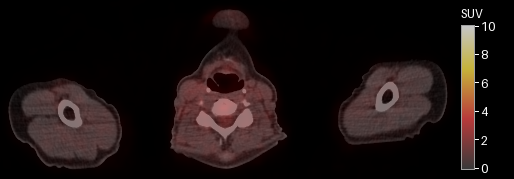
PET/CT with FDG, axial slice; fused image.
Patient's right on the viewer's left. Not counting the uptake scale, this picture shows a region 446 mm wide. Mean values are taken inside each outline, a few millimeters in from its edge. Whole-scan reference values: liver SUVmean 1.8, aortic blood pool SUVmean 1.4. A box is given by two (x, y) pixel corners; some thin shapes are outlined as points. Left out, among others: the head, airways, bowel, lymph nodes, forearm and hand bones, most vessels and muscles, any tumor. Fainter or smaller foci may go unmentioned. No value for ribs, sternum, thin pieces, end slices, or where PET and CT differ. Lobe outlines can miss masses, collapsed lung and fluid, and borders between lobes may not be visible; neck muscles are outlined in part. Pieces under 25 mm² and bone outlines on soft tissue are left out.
Level of the middle cervical spine.
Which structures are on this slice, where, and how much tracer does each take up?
| Structure | Location | Uptake |
|---|---|---|
| left deep back muscles (part) | (234, 135)-(246, 148) | - |
| right deep back muscles (part) | (203, 141)-(213, 148) | - |
| left humerus | (376, 81)-(398, 110) | SUVmean 0.5 |
| right humerus | (58, 99)-(81, 127) | SUVmean 0.5 |
| cervical vertebrae (parts of two levels) | (214, 99)-(236, 114) and outline (246, 109) (251, 115) (251, 121) (242, 126) (237, 124) (225, 137) (209, 124) (201, 124) (197, 120) (200, 112) (203, 112) (218, 127) (228, 129) | - |